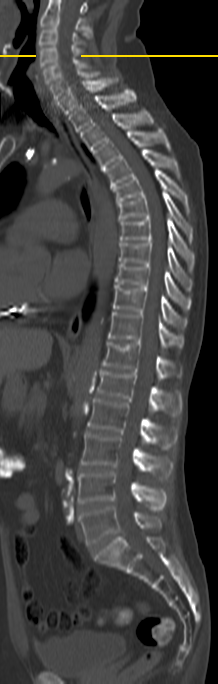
Sagittal CT along the spine; the yellow line, broken over the vertebra, marks the level of the next picture.
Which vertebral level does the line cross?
Level: C4.
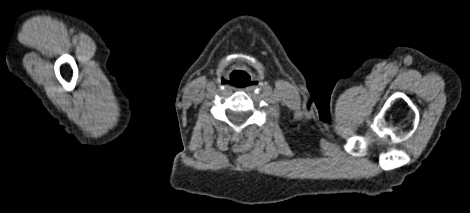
CT, axial slice, soft-tissue window.
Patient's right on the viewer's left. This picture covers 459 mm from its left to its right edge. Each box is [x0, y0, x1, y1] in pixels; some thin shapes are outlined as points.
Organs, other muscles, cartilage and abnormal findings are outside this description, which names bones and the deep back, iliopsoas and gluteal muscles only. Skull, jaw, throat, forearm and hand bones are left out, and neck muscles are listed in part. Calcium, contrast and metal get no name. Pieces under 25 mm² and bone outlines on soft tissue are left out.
The C4 vertebra is at [211, 92, 263, 131]. The left clavicle is at [344, 137, 368, 153]. Left humerus: [373, 92, 418, 145]. The right humerus is at [55, 53, 77, 91]. The left scapula is at [380, 143, 408, 170].